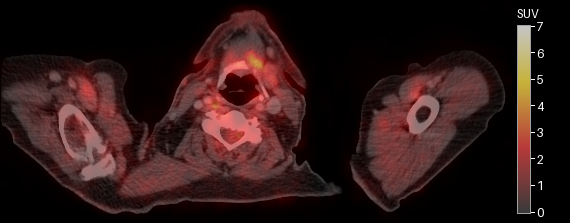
FDG PET/CT, transverse slice; fused image.
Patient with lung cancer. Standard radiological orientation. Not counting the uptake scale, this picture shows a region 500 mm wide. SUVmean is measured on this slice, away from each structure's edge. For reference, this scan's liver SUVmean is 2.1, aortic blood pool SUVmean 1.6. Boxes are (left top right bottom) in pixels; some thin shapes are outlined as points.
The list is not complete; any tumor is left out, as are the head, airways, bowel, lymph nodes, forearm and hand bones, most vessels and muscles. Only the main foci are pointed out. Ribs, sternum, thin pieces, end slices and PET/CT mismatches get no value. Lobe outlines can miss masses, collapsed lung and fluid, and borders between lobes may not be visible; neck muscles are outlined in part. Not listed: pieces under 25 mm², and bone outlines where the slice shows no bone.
Middle of the neck.
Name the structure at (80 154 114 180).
Right scapula, mean SUV 0.9.
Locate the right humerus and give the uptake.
At (59 105 105 165); mean SUV 1.1.
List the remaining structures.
Left humerus: (406 96 437 134); mean SUV 0.7
Cervical vertebra: (203 112 259 149) and (207 112 216 119); mean SUV 1.9
There is a focus of increased uptake in the middle of the neck, left of the midline, in front of the spine (SUV up to 4.1 here), at (247 54 264 69).